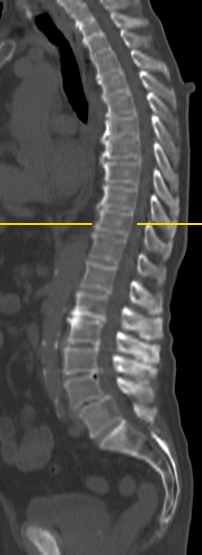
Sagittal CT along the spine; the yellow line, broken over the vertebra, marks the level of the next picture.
The line crosses the T11 vertebral body.
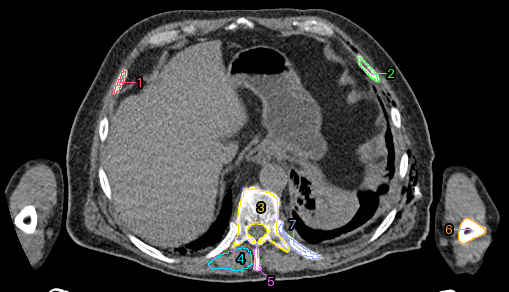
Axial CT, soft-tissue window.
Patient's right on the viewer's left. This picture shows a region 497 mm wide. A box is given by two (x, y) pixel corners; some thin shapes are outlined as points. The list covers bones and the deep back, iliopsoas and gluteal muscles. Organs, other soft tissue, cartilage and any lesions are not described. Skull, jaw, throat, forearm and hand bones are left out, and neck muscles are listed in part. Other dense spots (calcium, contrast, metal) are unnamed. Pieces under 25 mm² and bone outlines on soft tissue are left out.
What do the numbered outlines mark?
1: right rib 7
2: left rib 7
3: T11
4: right paraspinal muscles
5: T10
6: left humerus
7: left rib 11
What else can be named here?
Left rib 8: (392, 109)-(399, 127)
Left rib 9: (400, 154)-(407, 178)
Left rib 10: (369, 211)-(394, 241)
Right rib 8: (100, 119)-(106, 141)
Right rib 9: (100, 169)-(110, 198)
Right rib 10: (131, 237)-(174, 262)
Right rib 11: (208, 223)-(236, 256)
Right humerus: (15, 205)-(36, 233)
Left paraspinal muscles: (261, 246)-(308, 270)